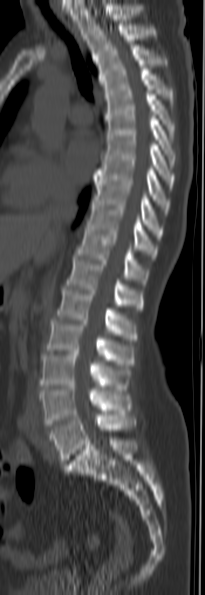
CT, curved sagittal reformat along the spine, bone window.
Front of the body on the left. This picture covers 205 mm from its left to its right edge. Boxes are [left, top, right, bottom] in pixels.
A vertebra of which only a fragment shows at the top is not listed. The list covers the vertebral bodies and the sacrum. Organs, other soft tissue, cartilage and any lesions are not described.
C7: [68, 0, 86, 16] (only partly shown). T1 at [78, 15, 96, 35]. The T2 vertebra is at [89, 34, 109, 54]. T3: [97, 53, 121, 74]. T4: [103, 70, 127, 94]. The T5 vertebra is at [107, 94, 134, 114]. T6: [108, 115, 135, 134]. T7: [108, 135, 135, 159]. T8 at [103, 160, 134, 179]. T9: [95, 183, 128, 204]. The T10 vertebra is at [88, 205, 122, 231]. T11: [78, 234, 115, 260]. T12: [70, 260, 101, 289]. L1: [60, 290, 90, 319]. L2: [48, 320, 82, 349]. The L3 vertebra is at [42, 355, 74, 384]. L4 at [40, 390, 75, 421]. L5 at [52, 420, 87, 456]. The sacrum and coccyx are at [64, 440, 164, 584].